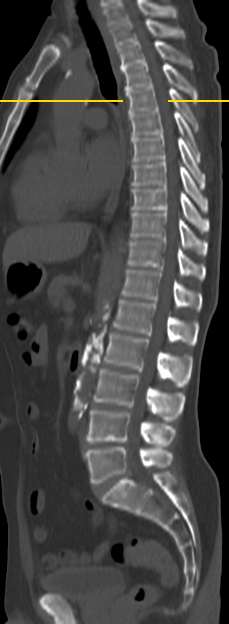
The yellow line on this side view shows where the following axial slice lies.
The line crosses the T5 vertebral body.
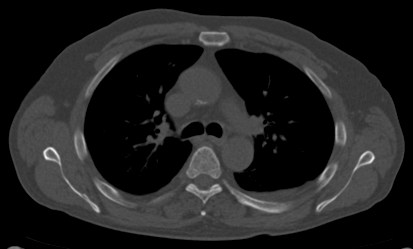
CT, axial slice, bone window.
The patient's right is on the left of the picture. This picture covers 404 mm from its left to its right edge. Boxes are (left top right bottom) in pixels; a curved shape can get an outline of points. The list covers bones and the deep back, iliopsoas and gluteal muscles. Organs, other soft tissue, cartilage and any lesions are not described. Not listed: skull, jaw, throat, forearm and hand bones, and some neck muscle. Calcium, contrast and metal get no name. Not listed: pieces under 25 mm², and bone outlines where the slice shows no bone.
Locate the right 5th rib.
Outline 97,180 113,187 120,197 131,203 131,205 123,205 109,199 101,193 95,183.
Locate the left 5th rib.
At (317 164 336 190).
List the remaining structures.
Right deep back muscles: (166 195 199 217)
Right 4th rib: (75 132 87 160)
Sternum: (199 31 229 45)
Left 6th rib: outline 224,180 232,188 251,198 287,206 280,211 266,211 242,203
Right 3rd rib: (84 57 117 97)
T5 vertebra: (186 146 220 179) and (186 184 220 202)
Left deep back muscles: (209 195 242 219)
Left 3rd rib: (305 67 331 97)
Left 4th rib: (335 123 345 145)
Left scapula: outline 367,150 373,153 374,159 369,164 359,167 345,188 317,211 316,208 322,201 333,197 345,185 360,155
Right scapula: outline 49,146 57,151 63,174 71,185 87,196 99,211 96,211 69,186 57,163 44,158 43,151